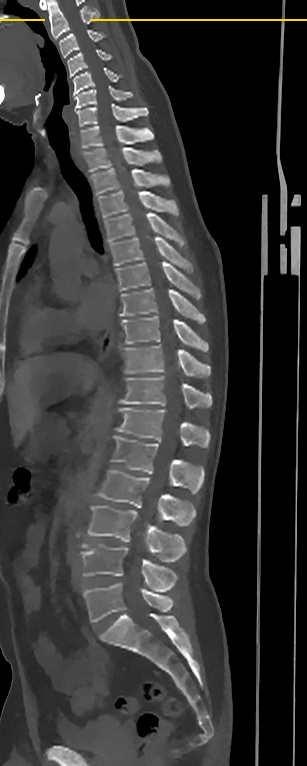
Sagittal CT along the spine; the yellow line, broken over the vertebra, marks the level of the next picture.
The line runs through the body of C2.
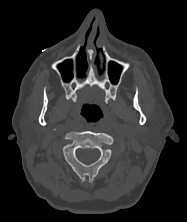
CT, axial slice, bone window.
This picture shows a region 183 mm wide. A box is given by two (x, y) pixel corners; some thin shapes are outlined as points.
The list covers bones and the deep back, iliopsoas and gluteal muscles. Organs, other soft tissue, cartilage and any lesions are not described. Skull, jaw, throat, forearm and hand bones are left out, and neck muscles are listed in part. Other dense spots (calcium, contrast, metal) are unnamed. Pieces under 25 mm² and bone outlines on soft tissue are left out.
[{"structure": "C2 vertebra", "location": "(59, 132)-(113, 177)"}]